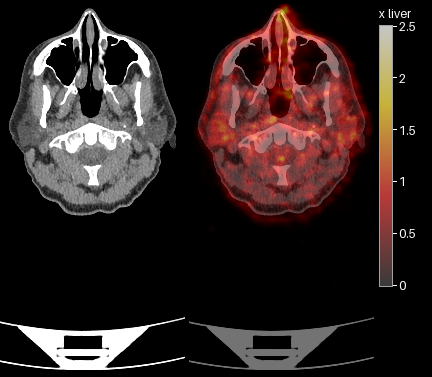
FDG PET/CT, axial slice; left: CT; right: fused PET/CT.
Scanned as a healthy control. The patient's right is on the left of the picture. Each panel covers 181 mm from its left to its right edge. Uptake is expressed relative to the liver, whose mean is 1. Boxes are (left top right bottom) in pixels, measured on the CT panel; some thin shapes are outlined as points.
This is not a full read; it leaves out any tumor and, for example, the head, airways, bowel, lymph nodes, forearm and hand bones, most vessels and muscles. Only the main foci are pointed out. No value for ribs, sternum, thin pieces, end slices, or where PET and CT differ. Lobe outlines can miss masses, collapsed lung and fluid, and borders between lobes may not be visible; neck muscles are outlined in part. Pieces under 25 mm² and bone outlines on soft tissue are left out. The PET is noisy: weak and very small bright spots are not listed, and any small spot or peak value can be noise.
Level of the upper cervical spine.
[{"structure": "cervical vertebrae (parts of two levels)", "location": "(50 124 130 151) and (85 130 95 145) and (85 166 100 185)", "uptake": "mean uptake 0.7 times the liver's"}]